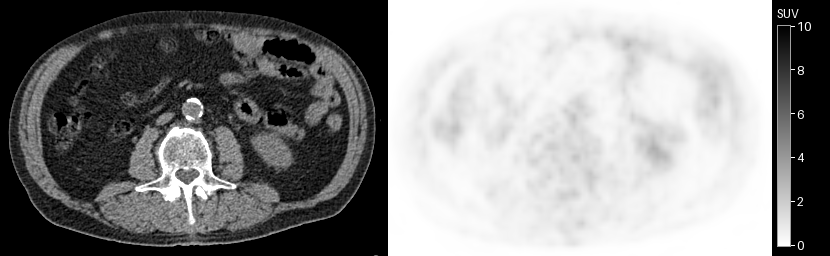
18F-FDG PET/CT, axial view; CT on the left, PET in inverted gray scale on the right.
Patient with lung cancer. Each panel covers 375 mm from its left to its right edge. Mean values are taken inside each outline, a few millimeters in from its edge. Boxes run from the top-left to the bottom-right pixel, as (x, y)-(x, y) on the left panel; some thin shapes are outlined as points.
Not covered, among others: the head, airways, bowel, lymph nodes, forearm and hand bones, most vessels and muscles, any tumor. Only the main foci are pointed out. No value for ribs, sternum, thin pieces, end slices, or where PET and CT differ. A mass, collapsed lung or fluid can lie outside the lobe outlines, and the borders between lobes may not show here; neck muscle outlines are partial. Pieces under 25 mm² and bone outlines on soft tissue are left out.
The slice passes through the abdomen.
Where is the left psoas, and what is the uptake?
At (214, 128)-(242, 178); SUVmean 0.7.
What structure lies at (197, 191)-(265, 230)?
Left deep back muscles, SUVmean 0.6.
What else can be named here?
Left kidney: (252, 134)-(291, 167); SUVmean 2.2
Right psoas: (130, 131)-(154, 178); SUVmean 1.1
Inferior vena cava: (157, 112)-(173, 124)
Right deep back muscles: (106, 193)-(185, 232); SUVmean 0.7
Aorta: (181, 99)-(202, 118); SUVmean 1.6
Vertebrae (parts of two levels): outline (174, 128) (188, 128) (200, 132) (208, 146) (209, 167) (213, 175) (234, 185) (234, 188) (214, 188) (213, 192) (209, 193) (202, 185) (194, 184) (191, 188) (191, 208) (189, 209) (193, 222) (190, 219) (184, 189) (179, 184) (171, 189) (169, 199) (164, 198) (163, 193) (156, 188) (137, 190) (138, 186) (153, 182) (163, 175) (160, 159) (161, 143) and (170, 186)-(179, 198) and (197, 186)-(205, 196); SUVmean 1.4